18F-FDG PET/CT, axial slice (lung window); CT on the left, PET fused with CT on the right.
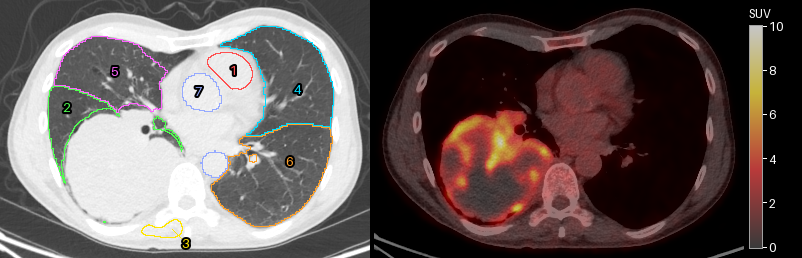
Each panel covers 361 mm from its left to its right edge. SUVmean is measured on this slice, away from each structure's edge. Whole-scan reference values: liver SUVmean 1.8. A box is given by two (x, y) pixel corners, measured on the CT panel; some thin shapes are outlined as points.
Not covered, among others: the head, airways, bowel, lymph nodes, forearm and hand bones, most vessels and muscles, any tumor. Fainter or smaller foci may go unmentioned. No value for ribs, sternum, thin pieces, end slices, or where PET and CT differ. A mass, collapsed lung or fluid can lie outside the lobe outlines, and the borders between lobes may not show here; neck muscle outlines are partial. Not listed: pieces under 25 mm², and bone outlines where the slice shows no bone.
The slice passes through the chest.
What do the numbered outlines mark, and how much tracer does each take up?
1: right ventricle, SUVmean 1.4, below the liver
2: right lower lobe, SUVmean 0.3, well below the liver
3: right deep back muscles, SUVmean 0.9
4: left upper lobe, SUVmean 0.4, well below the liver
5: right middle lobe, SUVmean 0.5, well below the liver
6: left lower lobe, SUVmean 0.5, well below the liver
7: aorta, SUVmean 1.6, similar to the liver
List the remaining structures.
Right upper lobe: outline (140, 46) (163, 53) (189, 49) (192, 50) (192, 54) (168, 71)
Myocardium: (232, 89)-(249, 106)
Left atrium: (174, 109)-(233, 144); SUVmean 1.5, below the liver
Right atrium: (162, 70)-(178, 95)
Left deep back muscles: (192, 219)-(237, 239); SUVmean 0.8
Sternum: (168, 33)-(213, 50)
Vertebrae (parts of two levels): (155, 164)-(218, 226) and (185, 227)-(189, 236); SUVmean 2.0
Right ribs: (100, 28)-(110, 34) and (56, 41)-(71, 56) and (42, 75)-(52, 92) and (39, 113)-(46, 133) and (50, 159)-(60, 186) and (89, 221)-(137, 234)
Left ribs: (306, 34)-(324, 49) and (331, 70)-(340, 94) and (332, 119)-(338, 141) and (321, 167)-(330, 189) and (252, 223)-(289, 237)
An area of increased uptake lies in the chest, right of the midline, next to the right lower lobe, covering (68, 110)-(179, 224); peak SUV 9.4 in this picture. A focus of increased uptake lies in the chest, right of the midline, next to the right lower lobe, at (65, 165)-(68, 175); peak SUV 2.7 in this picture.